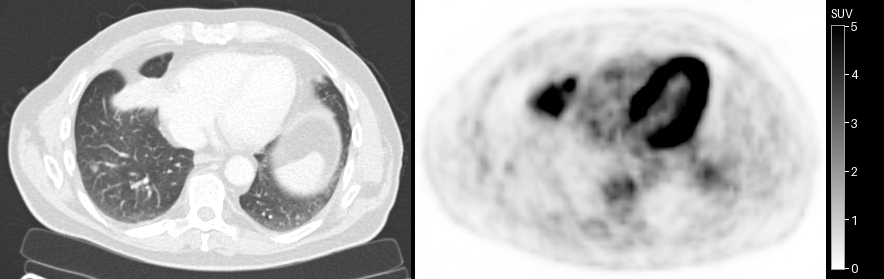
PET/CT with FDG, transverse slice (lung window); left: CT; right: PET, darker meaning more uptake.
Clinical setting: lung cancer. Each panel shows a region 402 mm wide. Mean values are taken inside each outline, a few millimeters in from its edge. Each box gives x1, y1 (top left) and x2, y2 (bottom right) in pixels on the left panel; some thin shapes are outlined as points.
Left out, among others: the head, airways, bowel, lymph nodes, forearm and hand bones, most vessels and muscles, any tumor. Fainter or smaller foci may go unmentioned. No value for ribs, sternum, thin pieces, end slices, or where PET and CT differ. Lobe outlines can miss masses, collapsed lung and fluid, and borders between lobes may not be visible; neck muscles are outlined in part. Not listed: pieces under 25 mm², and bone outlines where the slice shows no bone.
Level of the lung bases and upper abdomen.
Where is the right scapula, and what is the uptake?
At x1=45 y1=156 x2=61 y2=185; SUVmean 0.6.
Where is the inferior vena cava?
At x1=171 y1=133 x2=206 y2=147.
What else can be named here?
Left deep back muscles: x1=210 y1=233 x2=264 y2=253; SUVmean 0.9
Right lower lobe: x1=74 y1=87 x2=193 y2=223; SUVmean 0.8
Myocardium: outline 273,54 287,57 295,65 298,73 295,101 283,124 269,139 258,144 242,143 236,136 255,133 266,127 285,103 291,87 287,65 270,63 255,74 246,92 229,111 227,126 222,123 219,105 251,65; above SUV 5, the top of the scale
Spleen: x1=277 y1=153 x2=323 y2=190; SUVmean 2.6
Left ribs: x1=310 y1=51 x2=337 y2=76 and x1=345 y1=85 x2=357 y2=109 and x1=353 y1=124 x2=361 y2=146 and x1=344 y1=160 x2=352 y2=189 and outline 319,221 320,223 317,226 296,240 273,240 276,236 292,233
Right middle lobe: x1=76 y1=70 x2=124 y2=113 and x1=139 y1=53 x2=172 y2=75; SUVmean 0.4
Right deep back muscles: x1=153 y1=230 x2=200 y2=249; SUVmean 1.1
Left scapula: x1=343 y1=186 x2=357 y2=205
Vertebrae (parts of two levels): x1=170 y1=174 x2=238 y2=238 and x1=202 y1=234 x2=207 y2=249; SUVmean 2.8
Right ventricle: x1=182 y1=50 x2=266 y2=107; SUVmean 2.5
Right atrium: x1=147 y1=76 x2=215 y2=144; SUVmean 2.6
Left lower lobe: outline 333,113 347,113 350,139 346,163 323,209 301,226 283,232 256,223 239,203 239,197 250,189 256,175 254,154 260,153 268,142 278,137 275,148 278,181 294,193 320,190 336,169 341,153 341,134; SUVmean 0.9
Left ventricle: x1=228 y1=64 x2=290 y2=135; SUVmean 4.6
Sternum: x1=200 y1=30 x2=225 y2=42
Right ribs: x1=68 y1=76 x2=84 y2=103 and x1=60 y1=119 x2=69 y2=139 and x1=65 y1=151 x2=73 y2=175 and x1=79 y1=193 x2=106 y2=224 and x1=128 y1=221 x2=171 y2=236
Left upper lobe: x1=313 y1=76 x2=347 y2=112
Aorta: x1=225 y1=156 x2=253 y2=186; SUVmean 2.3
There is a focus of increased uptake in the chest, right of the midline (peak above SUV 5, the top of the scale), at x1=119 y1=86 x2=144 y2=117.